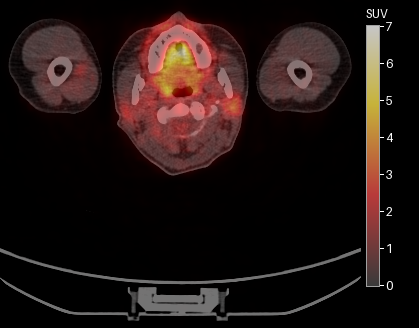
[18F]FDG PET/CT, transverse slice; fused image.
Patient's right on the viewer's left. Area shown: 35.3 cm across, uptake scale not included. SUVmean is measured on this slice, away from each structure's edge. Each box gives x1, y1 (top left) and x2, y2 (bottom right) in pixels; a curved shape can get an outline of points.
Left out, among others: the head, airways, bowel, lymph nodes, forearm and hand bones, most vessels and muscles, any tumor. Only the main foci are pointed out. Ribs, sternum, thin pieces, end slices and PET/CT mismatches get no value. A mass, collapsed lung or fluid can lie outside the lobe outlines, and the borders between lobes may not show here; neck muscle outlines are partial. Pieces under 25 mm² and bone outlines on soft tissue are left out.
Level of the upper cervical spine.
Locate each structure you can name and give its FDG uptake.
Left humerus x1=288 y1=60 x2=311 y2=88: mean SUV 0.4. Right humerus, x1=47 y1=56 x2=71 y2=86, mean SUV 0.5. Cervical vertebrae (parts of two levels) at x1=190 y1=102 x2=203 y2=118 and x1=170 y1=104 x2=187 y2=115 and x1=210 y1=105 x2=217 y2=115 and x1=158 y1=107 x2=169 y2=121.
An area of increased uptake lies at the level of the upper neck, near the midline, in front of the spine, covering x1=151 y1=40 x2=205 y2=98; SUV up to 6.5 here. A focus of increased uptake lies at the level of the upper neck, far left of the midline, at x1=224 y1=97 x2=238 y2=113; SUV up to 3.4 here. There is a focus of increased uptake at the level of the upper neck, over 4 cm in front of the spine (SUV up to 3.1 here), at x1=158 y1=23 x2=170 y2=30. A focus of increased uptake lies at the level of the upper neck, over 4 cm in front of the spine, near the midline, at x1=185 y1=23 x2=193 y2=29; SUV up to 2.9 here.